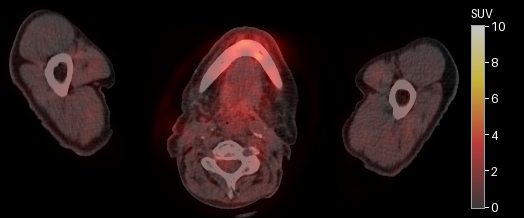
18F-FDG PET/CT, transverse slice; fused image.
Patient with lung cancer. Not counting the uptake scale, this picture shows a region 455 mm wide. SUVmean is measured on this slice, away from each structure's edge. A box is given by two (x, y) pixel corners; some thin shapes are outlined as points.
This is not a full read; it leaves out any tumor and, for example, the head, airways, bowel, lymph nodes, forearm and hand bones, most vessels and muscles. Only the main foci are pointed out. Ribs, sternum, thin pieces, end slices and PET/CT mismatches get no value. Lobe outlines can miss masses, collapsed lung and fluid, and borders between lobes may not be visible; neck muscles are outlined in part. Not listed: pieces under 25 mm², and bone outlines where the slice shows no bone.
Level of the middle cervical spine.
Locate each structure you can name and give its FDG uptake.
| Structure | Location | Uptake |
|---|---|---|
| left humerus | (389, 80)-(415, 119) | SUVmean about 0.7 |
| right humerus | (45, 53)-(72, 96) | SUVmean about 0.7 |
| cervical vertebrae (parts of two levels) | (216, 141)-(238, 155) and outline (239, 145) (243, 148) (244, 158) (253, 155) (250, 147) (257, 150) (254, 155) (258, 166) (254, 172) (237, 178) (230, 197) (226, 179) (214, 170) (206, 169) (201, 161) (212, 159) (221, 170) (232, 175) (243, 161) (240, 158) (216, 158) (213, 150) (217, 148) (221, 155) (231, 156) | SUVmean about 1.4 |
A focus of increased uptake lies at the level of the middle of the neck, over 4 cm in front of the spine, at (227, 36)-(268, 62); peak SUV 4.6 in this picture. A focus of increased uptake lies at the level of the middle of the neck, over 4 cm in front of the spine, near the midline, at (225, 62)-(230, 68); peak SUV 3.1 in this picture.